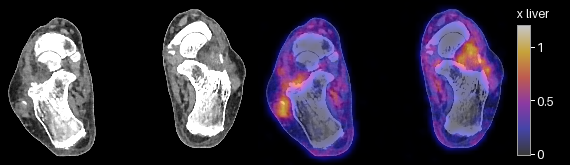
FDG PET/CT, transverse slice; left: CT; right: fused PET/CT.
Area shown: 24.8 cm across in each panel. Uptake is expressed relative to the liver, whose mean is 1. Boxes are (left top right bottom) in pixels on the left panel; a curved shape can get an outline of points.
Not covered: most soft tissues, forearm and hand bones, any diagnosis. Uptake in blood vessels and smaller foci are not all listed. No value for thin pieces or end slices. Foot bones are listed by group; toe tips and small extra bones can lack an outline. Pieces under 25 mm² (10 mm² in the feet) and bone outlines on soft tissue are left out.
The slice passes through the ankles or feet.
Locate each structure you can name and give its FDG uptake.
On this slice:
- Left tarsal bones: (169 20 231 134); about 0.1 x liver away from the foci
- Right tarsal bones: (26 32 84 148); about 0.1 x liver
There is a focus of increased uptake in the right ankle or foot, next to the right tarsal bones (up to 1.0 x liver), at (21 98 29 115). A focus of increased uptake lies at the edge of the left tarsal bones, at (207 43 218 55); up to 0.9 x liver. A focus of increased uptake lies in the left tarsal bones, at (200 55 206 62); up to 0.9 x liver. A blood vessel, other physiologic uptake, inflammation or a lesion can look like this.